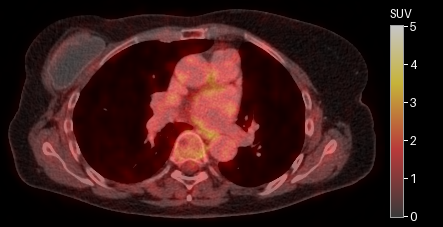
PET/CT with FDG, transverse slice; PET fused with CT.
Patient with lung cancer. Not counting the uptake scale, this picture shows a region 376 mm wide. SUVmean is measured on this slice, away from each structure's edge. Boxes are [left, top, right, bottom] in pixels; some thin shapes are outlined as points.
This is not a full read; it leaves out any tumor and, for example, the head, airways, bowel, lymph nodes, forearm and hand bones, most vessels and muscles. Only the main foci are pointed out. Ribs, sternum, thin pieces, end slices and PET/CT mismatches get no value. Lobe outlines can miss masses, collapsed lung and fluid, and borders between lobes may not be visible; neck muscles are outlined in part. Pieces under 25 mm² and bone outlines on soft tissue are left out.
Thoracic level.
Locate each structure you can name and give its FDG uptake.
[{"structure": "lower lobe of the left lung", "location": "[220, 133, 302, 185]", "uptake": "mean SUV 0.5"}, {"structure": "lower lobe of the right lung", "location": "[88, 124, 188, 183]", "uptake": "mean SUV 0.7"}, {"structure": "upper lobe of the left lung", "location": "[238, 42, 304, 138]", "uptake": "mean SUV 0.5"}, {"structure": "upper lobe of the right lung", "location": "[74, 39, 211, 160]", "uptake": "mean SUV 0.4"}, {"structure": "left atrium", "location": "[192, 93, 233, 126]", "uptake": "mean SUV 1.7"}, {"structure": "aorta", "location": "[174, 53, 208, 86] and [209, 135, 236, 162]", "uptake": "mean SUV 1.6"}, {"structure": "pulmonary artery", "location": "[211, 50, 237, 81] and [157, 109, 176, 121]", "uptake": "mean SUV 1.6"}, {"structure": "left paraspinal muscles", "location": "[194, 183, 225, 200]", "uptake": "mean SUV 0.8"}, {"structure": "right paraspinal muscles", "location": "[154, 179, 184, 198]", "uptake": "mean SUV 0.9"}, {"structure": "left scapula", "location": "[292, 140, 336, 181]"}, {"structure": "right scapula", "location": "[43, 142, 91, 184]"}, {"structure": "sternum", "location": "[179, 29, 206, 39]"}, {"structure": "vertebra", "location": "[172, 132, 205, 165] and [171, 173, 207, 188]", "uptake": "mean SUV 2.1"}, {"structure": "right ribs", "location": "[100, 39, 134, 65] and [68, 93, 77, 108] and [64, 119, 73, 132] and [69, 142, 79, 160] and [88, 169, 110, 188]"}, {"structure": "left ribs", "location": "[251, 39, 284, 65] and [303, 92, 310, 109] and [305, 119, 313, 135] and [292, 155, 302, 171] and [258, 175, 285, 194]"}]